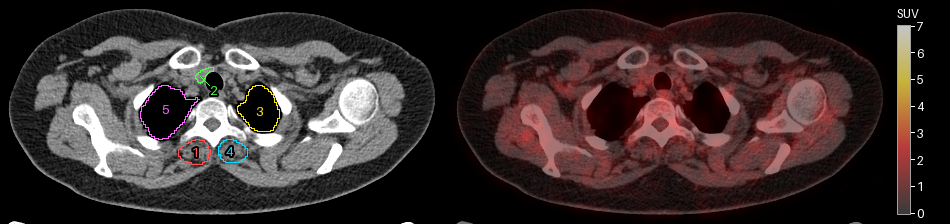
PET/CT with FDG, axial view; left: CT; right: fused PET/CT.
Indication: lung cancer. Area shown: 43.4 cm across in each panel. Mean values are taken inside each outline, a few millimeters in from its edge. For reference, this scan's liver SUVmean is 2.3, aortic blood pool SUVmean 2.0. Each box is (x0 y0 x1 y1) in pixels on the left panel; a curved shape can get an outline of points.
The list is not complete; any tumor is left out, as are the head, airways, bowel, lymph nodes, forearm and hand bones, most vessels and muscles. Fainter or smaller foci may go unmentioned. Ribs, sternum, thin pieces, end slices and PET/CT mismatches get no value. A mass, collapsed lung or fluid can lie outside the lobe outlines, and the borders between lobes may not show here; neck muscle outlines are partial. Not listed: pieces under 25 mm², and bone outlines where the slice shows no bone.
Lower neck and top of the chest.
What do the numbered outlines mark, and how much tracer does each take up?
1: right deep back muscles, SUVmean 0.8
2: right thyroid lobe
3: left upper lobe, SUVmean 0.4, well below the liver
4: left deep back muscles, SUVmean 0.8
5: right upper lobe, SUVmean 0.5, well below the liver
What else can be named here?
Left thyroid lobe: (220 71 229 79)
Left clavicle: (227 49 259 69); SUVmean 0.7
Right clavicle: (169 47 199 68); SUVmean 0.5
Left humerus: (338 79 377 126); SUVmean 0.7
Left scapula: (309 109 356 134) and (318 141 341 173); SUVmean 1.1
Right scapula: outline 85,103 93,108 111,141 136,149 135,154 126,150 108,155 110,176 96,170 99,158 91,135 73,119 75,108; SUVmean 1.3
Vertebra: (181 99 245 145); SUVmean 1.7
Right ribs: (134 86 153 108) and (138 137 159 148)
Left ribs: (272 89 290 113) and (229 108 236 118) and (245 127 250 133) and (255 134 280 145)